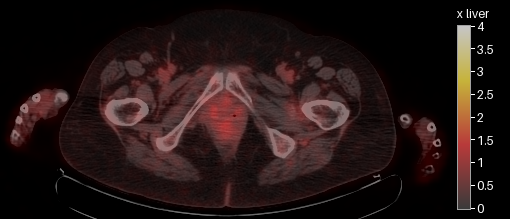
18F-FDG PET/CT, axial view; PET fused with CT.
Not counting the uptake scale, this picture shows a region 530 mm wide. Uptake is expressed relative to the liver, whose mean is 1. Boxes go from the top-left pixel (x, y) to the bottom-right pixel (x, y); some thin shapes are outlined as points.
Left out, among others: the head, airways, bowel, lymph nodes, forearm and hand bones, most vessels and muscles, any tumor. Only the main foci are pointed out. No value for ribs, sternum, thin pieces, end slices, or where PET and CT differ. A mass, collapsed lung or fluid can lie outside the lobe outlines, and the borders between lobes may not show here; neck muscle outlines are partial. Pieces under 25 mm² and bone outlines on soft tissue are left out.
Pelvic level.
| Structure | Location | Uptake |
|---|---|---|
| left gluteus maximus | (260, 138) to (336, 185) | about 0.3 x liver |
| right gluteus maximus | (123, 137) to (196, 179) | about 0.3 x liver |
| left iliopsoas muscle | (304, 83) to (319, 98) | - |
| right iliopsoas muscle | (137, 84) to (151, 100) | - |
| left pubis | outline (232, 69) (236, 71) (242, 87) (251, 99) (253, 112) (225, 86) (226, 76) | about 0.4 x liver |
| left ischium | (267, 128) to (294, 157) | about 0.5 x liver |
| right ischium and pubis | outline (216, 70) (223, 75) (223, 87) (190, 117) (175, 146) (167, 151) (160, 150) (156, 145) (157, 138) (166, 135) (182, 121) | about 0.5 x liver |
| left femur | (302, 100) to (348, 129) | about 0.3 x liver |
| right femur | (105, 98) to (147, 125) | about 0.3 x liver |